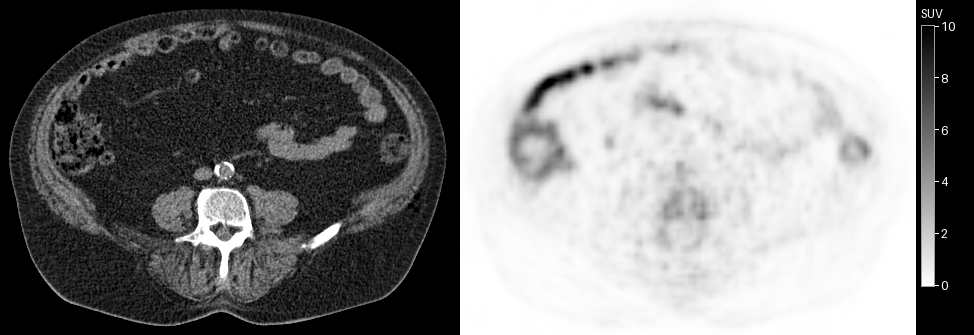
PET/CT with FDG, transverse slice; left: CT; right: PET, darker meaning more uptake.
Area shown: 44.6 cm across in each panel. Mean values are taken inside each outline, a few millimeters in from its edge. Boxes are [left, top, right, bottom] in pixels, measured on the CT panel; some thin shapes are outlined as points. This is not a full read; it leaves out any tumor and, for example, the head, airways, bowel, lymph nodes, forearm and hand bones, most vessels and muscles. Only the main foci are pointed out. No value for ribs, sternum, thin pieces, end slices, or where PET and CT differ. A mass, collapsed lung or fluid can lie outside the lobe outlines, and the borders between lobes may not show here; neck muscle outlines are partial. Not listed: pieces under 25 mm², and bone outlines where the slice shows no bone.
Level of the iliac crests.
Anatomy and uptake:
- Aorta: [216, 162, 232, 178]; SUVmean 2.5
- Inferior vena cava: [194, 167, 212, 180]
- Left deep back muscles: [231, 244, 296, 298]; SUVmean 0.9
- Right deep back muscles: [151, 247, 216, 297]; SUVmean 0.8
- Left psoas: [250, 189, 295, 228]; SUVmean 1.1
- Right psoas: [156, 187, 192, 229]; SUVmean 1.0
- Left ilium: outline 339,221 341,224 338,231 329,240 316,248 300,248 302,244 307,244 314,236
- Vertebra: outline 216,189 235,190 244,198 252,229 250,235 246,235 241,244 236,244 227,255 225,275 220,275 222,252 218,246 202,240 196,244 190,240 176,240 196,231 200,193; SUVmean 3.1
There is also increased uptake at [51, 62, 136, 177], [140, 57, 161, 68], [190, 98, 207, 107], [212, 104, 221, 113] and [400, 143, 408, 155] (highest among them: peak above SUV 10, the top of the scale), outside the named organs.